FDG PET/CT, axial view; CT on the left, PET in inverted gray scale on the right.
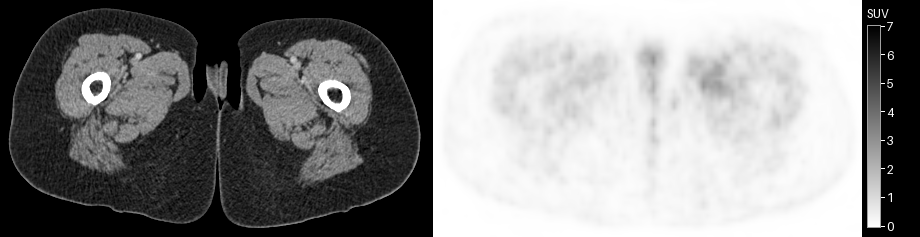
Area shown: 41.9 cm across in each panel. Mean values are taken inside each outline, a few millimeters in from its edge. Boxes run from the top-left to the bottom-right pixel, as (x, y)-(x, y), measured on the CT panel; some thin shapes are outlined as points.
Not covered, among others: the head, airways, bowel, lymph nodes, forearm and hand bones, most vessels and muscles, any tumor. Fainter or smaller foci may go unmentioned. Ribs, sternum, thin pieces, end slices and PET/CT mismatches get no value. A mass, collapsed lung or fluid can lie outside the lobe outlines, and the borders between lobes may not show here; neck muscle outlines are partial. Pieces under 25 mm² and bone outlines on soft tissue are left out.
Upper thighs.
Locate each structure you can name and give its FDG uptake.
Anatomy and uptake:
Left gluteus maximus: (309, 126)-(354, 176); SUVmean 0.5
Right gluteus maximus: (77, 126)-(119, 166); SUVmean 0.5
Left femur: (318, 79)-(350, 111); SUVmean 0.5
Right femur: (82, 71)-(110, 104); SUVmean 0.5